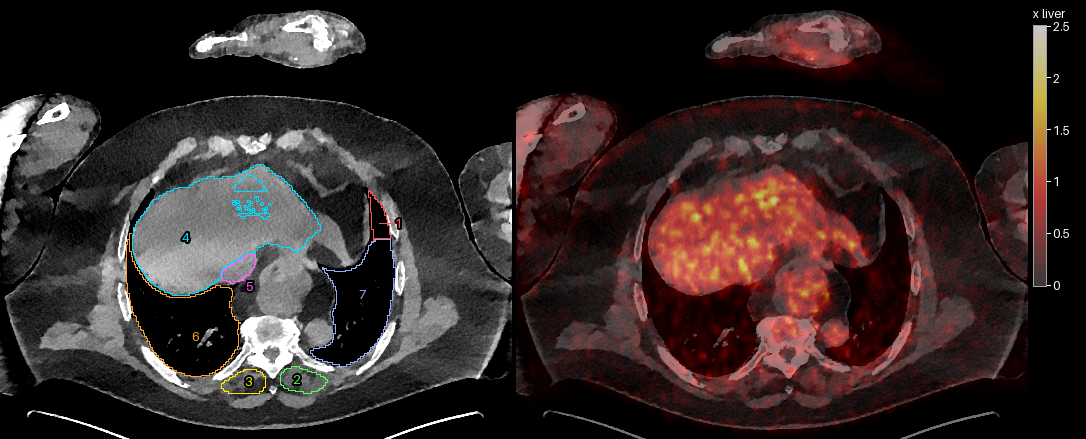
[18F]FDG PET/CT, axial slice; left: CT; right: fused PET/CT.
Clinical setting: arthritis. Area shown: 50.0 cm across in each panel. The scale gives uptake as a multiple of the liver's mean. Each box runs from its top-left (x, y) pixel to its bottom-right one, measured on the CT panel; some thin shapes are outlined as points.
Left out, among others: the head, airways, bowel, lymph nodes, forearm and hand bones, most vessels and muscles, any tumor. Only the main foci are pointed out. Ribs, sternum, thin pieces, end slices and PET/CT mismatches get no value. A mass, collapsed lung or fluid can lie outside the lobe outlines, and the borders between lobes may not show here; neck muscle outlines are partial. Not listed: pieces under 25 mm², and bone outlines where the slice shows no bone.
Level of the lung bases and upper abdomen.
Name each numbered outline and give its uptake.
1: left upper lobe
2: left deep back muscles, mean uptake 0.3 times the liver's
3: right deep back muscles, mean uptake 0.3 times the liver's
4: liver, here 0.9 times the whole liver's mean
5: inferior vena cava, mean uptake 0.9 times the liver's
6: right lower lobe, mean uptake 0.2 times the liver's
7: left lower lobe, mean uptake 0.2 times the liver's
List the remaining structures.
Right middle lobe: (133, 191) to (152, 220)
Aorta: (305, 319) to (332, 346); mean uptake 0.8 times the liver's
Sternum: (242, 140) to (265, 152)
Vertebrae (parts of two levels): (247, 316) to (292, 362) and (252, 359) to (291, 378); mean uptake 0.8 times the liver's
Right ribs: (118, 214) to (128, 259) and (118, 283) to (130, 319) and outline (246, 341) (250, 344) (251, 352) (237, 369) (223, 378) (211, 380) (239, 355) and outline (141, 345) (153, 352) (160, 362) (174, 372) (174, 376) (180, 382) (187, 385) (184, 387) (164, 378) (147, 361)
Left ribs: (386, 212) to (397, 238) and (395, 262) to (404, 293) and outline (391, 322) (394, 322) (393, 333) (384, 350) (368, 367) (357, 373) (361, 366) (367, 365) (371, 361) (378, 340) (383, 336) (383, 332) and outline (295, 341) (310, 359) (331, 366) (334, 370) (324, 371) (307, 366) (291, 349) (291, 344)